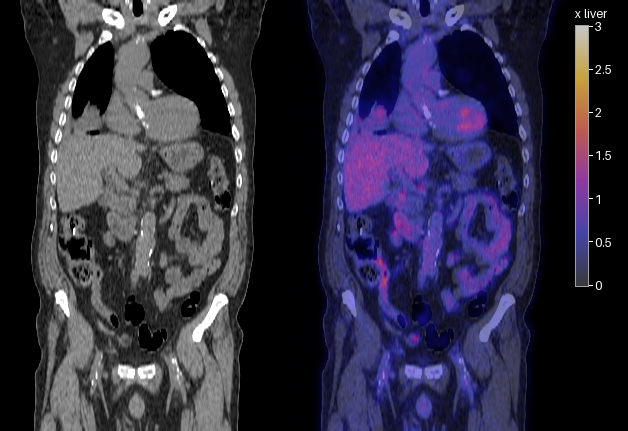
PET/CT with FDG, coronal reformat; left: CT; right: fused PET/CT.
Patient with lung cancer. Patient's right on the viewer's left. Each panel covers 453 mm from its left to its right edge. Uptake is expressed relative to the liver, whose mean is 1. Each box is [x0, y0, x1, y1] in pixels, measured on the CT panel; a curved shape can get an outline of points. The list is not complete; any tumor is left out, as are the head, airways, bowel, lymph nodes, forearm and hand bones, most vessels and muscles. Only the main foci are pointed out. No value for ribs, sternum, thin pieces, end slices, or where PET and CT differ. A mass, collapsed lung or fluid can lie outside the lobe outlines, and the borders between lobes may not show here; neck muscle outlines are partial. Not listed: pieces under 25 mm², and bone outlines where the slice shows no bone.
The plane lies in the middle of the trunk.
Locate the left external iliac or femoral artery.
Outline 169,353 173,353 173,355 176,356 179,371 182,372 182,380 177,380 175,365 173,364.
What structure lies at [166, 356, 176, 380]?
Left femoral vein.
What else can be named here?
Left pubic bone near the pubic tubercle: [138, 365, 154, 377]; mean uptake 0.7 times the liver's
Portal and splenic vein: [106, 166, 129, 190]
Left upper lobe: [150, 31, 226, 130]; mean uptake 0.2 times the liver's
Right pubic bone near the pubic tubercle: [118, 365, 133, 377]; mean uptake 0.6 times the liver's
Left ventricle: [141, 100, 193, 136]; mean uptake 0.9 times the liver's
Right atrium: [106, 94, 139, 136]; mean uptake 0.7 times the liver's
Right middle lobe: [73, 91, 110, 115]; mean uptake 0.4 times the liver's
Stomach: [161, 141, 203, 174]; mean uptake 0.5 times the liver's
Myocardium: outline 164,94 181,94 182,97 193,100 198,109 200,121 197,130 192,136 185,136 184,140 154,140 153,136 147,136 142,119 147,128 150,128 155,134 162,134 163,137 184,134 194,124 194,112 180,99 166,99 160,105 154,105 152,100 155,100 156,97 163,97; mean uptake 0.6 times the liver's
Right femoral vein: [98, 365, 102, 374]
Left ribs: [174, 25, 187, 30] and [198, 37, 204, 46] and [207, 53, 215, 61] and [215, 69, 222, 77] and [221, 87, 227, 96] and [228, 103, 234, 115] and [232, 125, 238, 140] and [235, 150, 241, 161] and [237, 175, 241, 186]
Left common iliac artery: [141, 269, 147, 277]
Left ilium: outline 219,294 223,294 226,297 226,302 217,309 208,327 205,327 202,331 200,339 194,339 194,331 199,325 203,324 213,305 213,300; mean uptake 0.5 times the liver's
Left clavicle: [158, 6, 176, 24]; mean uptake 0.3 times the liver's
Left lower lobe: [210, 109, 229, 133]
Left gluteus minimus: [213, 312, 223, 330]
Right iliopsoas: [70, 312, 93, 368]; mean uptake 0.4 times the liver's
Liver: [56, 134, 146, 211]; mean uptake on this slice 1.0 times the whole liver's mean
Left iliopsoas: [177, 306, 210, 377]; mean uptake 0.3 times the liver's
Aorta: [115, 44, 149, 108] and [136, 212, 155, 268]; mean uptake 0.7 times the liver's
Right ribs: [99, 31, 110, 43] and [87, 50, 93, 58] and [76, 62, 82, 71] and [69, 78, 75, 90] and [65, 97, 70, 108] and [59, 112, 65, 124] and [55, 131, 61, 143] and [51, 150, 55, 161] and [51, 172, 54, 183] and [50, 197, 55, 208]
Right common iliac artery: [131, 269, 140, 283]
Right femoral artery: [90, 353, 101, 380]
Pulmonary artery: [137, 72, 152, 90]; mean uptake 0.7 times the liver's
Right ilium: [56, 290, 69, 314]; mean uptake 0.6 times the liver's
Right thyroid lobe: [129, 12, 137, 24]
Inferior vena cava: [127, 137, 132, 140]
Right upper lobe: [76, 44, 113, 93]; mean uptake 0.2 times the liver's
Left thyroid lobe: [138, 6, 151, 24]
Pancreas: [116, 191, 136, 214] and [164, 175, 188, 193]; mean uptake 0.6 times the liver's
Right clavicle: [103, 9, 124, 27]; mean uptake 0.3 times the liver's